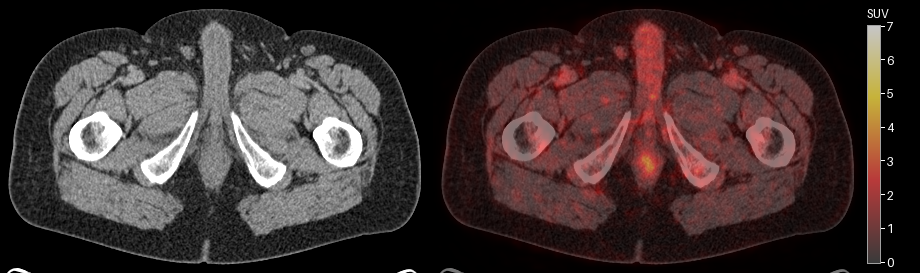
18F-FDG PET/CT, transverse slice; left: CT; right: fused PET/CT.
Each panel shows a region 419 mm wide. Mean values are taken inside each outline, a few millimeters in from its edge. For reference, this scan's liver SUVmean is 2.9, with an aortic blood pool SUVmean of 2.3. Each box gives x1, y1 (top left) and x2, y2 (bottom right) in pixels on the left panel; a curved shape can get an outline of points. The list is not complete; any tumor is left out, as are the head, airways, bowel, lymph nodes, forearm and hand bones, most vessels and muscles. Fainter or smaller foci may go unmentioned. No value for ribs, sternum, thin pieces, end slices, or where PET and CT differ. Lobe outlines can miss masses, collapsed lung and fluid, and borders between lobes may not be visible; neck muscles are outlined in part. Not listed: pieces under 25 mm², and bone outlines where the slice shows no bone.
Pelvic level.
[{"structure": "left gluteus maximus", "location": "x1=243 y1=175 x2=363 y2=231", "uptake": "SUVmean 0.6"}, {"structure": "right gluteus maximus", "location": "x1=60 y1=165 x2=178 y2=225", "uptake": "SUVmean 0.7"}, {"structure": "left iliopsoas", "location": "x1=311 y1=92 x2=336 y2=118", "uptake": "SUVmean 0.8"}, {"structure": "right iliopsoas", "location": "x1=99 y1=89 x2=122 y2=114", "uptake": "SUVmean 0.9"}, {"structure": "left inferior pubic (ischiopubic) ramus and ischium", "location": "outline 231,112 238,117 249,138 286,168 281,178 269,187 259,184 251,174 237,142", "uptake": "SUVmean 1.6"}, {"structure": "right inferior pubic (ischiopubic) ramus and ischium", "location": "outline 196,111 192,133 175,170 166,181 151,182 140,165 176,140", "uptake": "SUVmean 1.1"}, {"structure": "left femur", "location": "x1=313 y1=117 x2=362 y2=167", "uptake": "SUVmean 0.9"}, {"structure": "right femur", "location": "x1=69 y1=111 x2=122 y2=161", "uptake": "SUVmean 0.8"}]